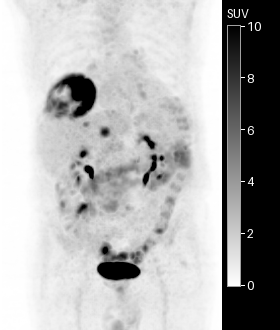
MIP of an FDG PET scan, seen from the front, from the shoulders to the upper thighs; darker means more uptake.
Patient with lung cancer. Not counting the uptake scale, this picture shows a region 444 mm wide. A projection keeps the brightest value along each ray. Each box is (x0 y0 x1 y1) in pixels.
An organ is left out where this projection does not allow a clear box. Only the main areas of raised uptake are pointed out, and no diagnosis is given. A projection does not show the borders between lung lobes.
[{"structure": "liver", "location": "(38 111 141 180)", "uptake": "projected value about SUV 2.1"}, {"structure": "left kidney", "location": "(131 127 177 192)", "uptake": "peak above SUV 10, the top of the scale"}, {"structure": "right kidney", "location": "(61 139 96 195)", "uptake": "peak above SUV 10, the top of the scale"}, {"structure": "urinary bladder", "location": "(95 247 143 282)", "uptake": "peak above SUV 10, the top of the scale"}]
Increased uptake in the chest, right of the midline covers (42 71 98 119) (peak above SUV 10, the top of the scale). There is a focus of increased uptake in the lower chest or upper abdomen, near the midline (peak SUV 9.7 in this picture), at (99 126 111 137). Focal uptake in the chest, left of the midline, at (136 82 147 99): peak SUV 3.8 in this picture. There is a focus of increased uptake in the chest, left of the midline (peak SUV 3.5 in this picture), at (158 98 183 113).
Further increased uptake at (81 160 139 195), (172 143 189 168), (149 169 170 189), (75 202 95 218) and (102 200 118 212) (highest among them: peak above SUV 10, the top of the scale) lies outside the named organs, though on this projection it may overlap them. There is also increased uptake at (99 241 140 261) on this projection (peak above SUV 10, the top of the scale).